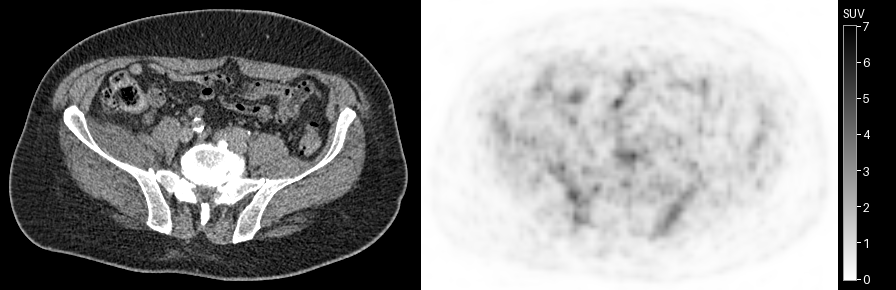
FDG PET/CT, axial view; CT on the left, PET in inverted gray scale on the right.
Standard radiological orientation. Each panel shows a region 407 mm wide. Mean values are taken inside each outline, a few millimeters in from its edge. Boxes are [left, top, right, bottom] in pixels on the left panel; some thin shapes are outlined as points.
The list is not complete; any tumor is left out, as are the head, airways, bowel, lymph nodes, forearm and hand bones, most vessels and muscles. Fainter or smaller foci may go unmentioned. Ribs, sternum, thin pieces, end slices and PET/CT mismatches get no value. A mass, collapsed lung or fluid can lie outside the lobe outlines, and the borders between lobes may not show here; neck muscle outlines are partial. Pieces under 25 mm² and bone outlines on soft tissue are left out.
Pelvic level.
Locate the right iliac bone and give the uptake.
Outline 72,105 84,115 91,138 109,154 143,171 152,169 170,211 170,233 146,224 148,203 139,182 124,168 88,147 66,125 63,115; mean SUV 2.6.
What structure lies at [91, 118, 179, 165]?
Right iliopsoas muscle, mean SUV 1.5.
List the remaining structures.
Left iliac artery: [234, 128, 253, 141]
Right common iliac vein: [179, 128, 193, 142]
Left iliac vein: [216, 129, 247, 151]; mean SUV 1.6
Left gluteus medius: outline 354,130 361,134 363,155 352,184 338,196 307,206 281,220 268,220 266,212 278,195 333,164; mean SUV 1.0
Right gluteus maximus: [108, 214, 135, 228]
Left paraspinal muscles: [209, 209, 233, 241]; mean SUV 1.1
Right iliac artery: [191, 117, 204, 131]
Left iliac bone: outline 346,106 355,112 355,116 345,129 338,153 321,167 279,188 265,205 258,230 252,238 234,242 240,214 253,201 266,179 278,180 301,174 328,153 340,112; mean SUV 2.5
Right gluteus medius: [59, 132, 145, 216]; mean SUV 1.2
Sacrum: [216, 174, 264, 202] and [154, 169, 198, 196]; mean SUV 1.9
Vertebra: [182, 142, 244, 184] and [180, 192, 195, 201] and [217, 196, 228, 202] and [202, 203, 208, 222]; mean SUV 2.6
Left iliopsoas muscle: [248, 129, 333, 175]; mean SUV 1.4
Left gluteus maximus: [266, 216, 309, 238]; mean SUV 0.6
Right paraspinal muscles: [174, 203, 199, 236]; mean SUV 1.1